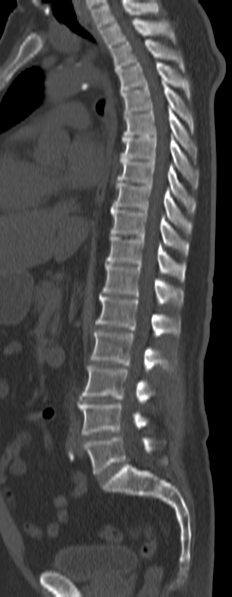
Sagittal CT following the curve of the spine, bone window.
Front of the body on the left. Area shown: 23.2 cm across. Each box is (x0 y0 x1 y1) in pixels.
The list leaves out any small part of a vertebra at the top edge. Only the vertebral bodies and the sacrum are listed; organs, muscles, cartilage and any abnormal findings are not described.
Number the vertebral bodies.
Vertebral bodies, top to bottom:
T1: (92 6 112 24)
T2: (102 26 122 44)
T3: (111 45 133 67)
T4: (119 67 145 89)
T5: (125 91 151 111)
T6: (126 114 155 134)
T7: (125 138 155 158)
T8: (123 162 154 183)
T9: (117 186 149 209)
T10: (113 210 146 234)
T11: (110 237 141 261)
T12: (105 267 138 293)
L1: (99 297 135 326)
L2: (94 333 132 362)
L3: (86 367 125 396)
L4: (84 405 119 431)
L5: (86 438 124 469)
Sacrum and coccyx: (102 459 190 587)